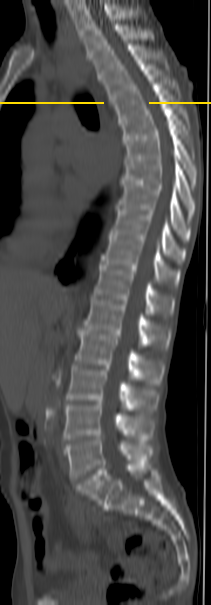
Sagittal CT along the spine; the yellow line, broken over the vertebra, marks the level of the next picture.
The line runs through the body of T5.
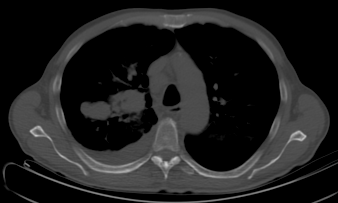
Axial CT, bone window.
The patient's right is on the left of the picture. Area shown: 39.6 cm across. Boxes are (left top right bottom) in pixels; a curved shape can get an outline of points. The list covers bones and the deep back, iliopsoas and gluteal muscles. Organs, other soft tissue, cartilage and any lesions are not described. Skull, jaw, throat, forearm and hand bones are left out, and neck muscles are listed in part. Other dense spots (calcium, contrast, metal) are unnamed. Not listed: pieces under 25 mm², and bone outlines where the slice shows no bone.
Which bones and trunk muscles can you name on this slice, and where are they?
[{"structure": "T5", "location": "(153 120 178 151) and (151 157 179 177)"}, {"structure": "part of T6", "location": "(183 167 192 173) and (154 156 160 159)"}, {"structure": "left rib 3", "location": "(259 42 273 60)"}, {"structure": "left rib 4", "location": "(280 82 286 101)"}, {"structure": "left rib 5", "location": "(269 119 279 139)"}, {"structure": "left rib 6", "location": "outline 181,153 203,168 215,172 233,170 254,155 259,156 243,173 234,177 217,178 198,173 182,159"}, {"structure": "right rib 3", "location": "(65 44 80 61)"}, {"structure": "right rib 4", "location": "(53 77 60 92)"}, {"structure": "right rib 5", "location": "(56 108 65 130)"}, {"structure": "right rib 6", "location": "outline 81,151 104,165 124,165 151,153 136,169 111,173 91,168 78,155 77,152"}, {"structure": "sternum", "location": "(162 15 187 28)"}, {"structure": "left scapula", "location": "outline 297,130 305,135 303,140 290,141 275,161 257,170 248,178 254,169 274,159 282,150 290,135"}, {"structure": "right scapula", "location": "outline 37,125 49,136 55,148 62,155 79,163 88,174 85,174 76,164 60,156 46,137 34,136 30,130"}, {"structure": "left paraspinal muscles", "location": "(170 168 193 183)"}, {"structure": "right paraspinal muscles", "location": "(137 165 161 181)"}]